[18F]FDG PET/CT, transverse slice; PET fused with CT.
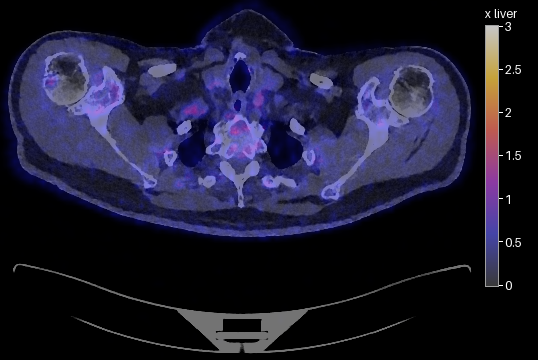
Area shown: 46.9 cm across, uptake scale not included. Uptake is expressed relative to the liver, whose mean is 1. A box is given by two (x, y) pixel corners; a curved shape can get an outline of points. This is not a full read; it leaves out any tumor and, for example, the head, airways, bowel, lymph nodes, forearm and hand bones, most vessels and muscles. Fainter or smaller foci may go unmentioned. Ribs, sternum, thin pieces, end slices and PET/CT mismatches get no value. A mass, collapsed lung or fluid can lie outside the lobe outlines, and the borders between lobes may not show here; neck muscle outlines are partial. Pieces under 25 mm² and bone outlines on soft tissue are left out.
The slice passes through the thoracic inlet.
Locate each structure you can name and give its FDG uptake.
Structures:
- Left upper lobe: (267, 125)-(304, 169); mean uptake 0.2 times the liver's
- Right upper lobe: (175, 128)-(206, 169)
- Left thyroid lobe: (251, 78)-(263, 92)
- Right thyroid lobe: (213, 67)-(229, 89); mean uptake 0.5 times the liver's
- Left deep back muscles: (244, 178)-(269, 202); mean uptake 0.3 times the liver's
- Right deep back muscles: (206, 175)-(234, 202); mean uptake 0.3 times the liver's
- Left clavicle: (307, 73)-(330, 87)
- Right clavicle: (150, 62)-(178, 75)
- Left humerus: (388, 64)-(433, 118); mean uptake 0.1 times the liver's
- Right humerus: (43, 51)-(89, 106); mean uptake 0.2 times the liver's
- Left scapula: outline (374, 76) (378, 84) (373, 96) (377, 101) (387, 99) (409, 119) (409, 123) (391, 129) (389, 138) (364, 160) (341, 187) (338, 196) (328, 198) (325, 188) (349, 173) (364, 155) (370, 125) (357, 115) (357, 108) (361, 103) (361, 88); mean uptake 0.5 times the liver's
- Right scapula: outline (104, 65) (114, 68) (123, 94) (121, 101) (108, 111) (106, 132) (115, 147) (154, 180) (149, 187) (144, 186) (138, 171) (115, 152) (85, 115) (75, 115) (67, 110) (67, 105) (78, 101) (89, 85) (98, 87) (102, 83); mean uptake 0.6 times the liver's
- Vertebrae (parts of three levels): (224, 119)-(258, 141) and (222, 142)-(254, 158) and (221, 164)-(230, 172) and (247, 164)-(258, 172) and outline (219, 167) (234, 174) (238, 182) (245, 173) (250, 173) (258, 168) (257, 175) (248, 176) (241, 185) (240, 192) (243, 206) (238, 206) (239, 194) (235, 183) (222, 175) and (204, 176)-(217, 189) and (259, 176)-(275, 189); mean uptake 0.9 times the liver's
- Right ribs: (178, 122)-(192, 134) and (205, 143)-(215, 153) and (165, 151)-(176, 165) and (198, 178)-(204, 183)
- Left ribs: (289, 118)-(303, 134) and (260, 142)-(267, 151) and (301, 151)-(313, 164) and (272, 177)-(295, 186)